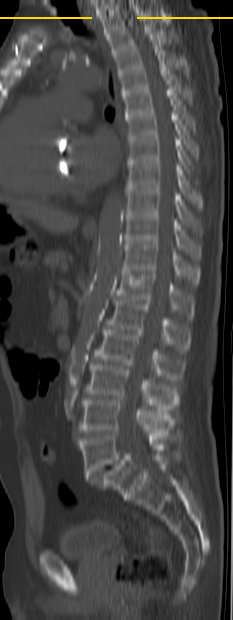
Sagittal CT along the spine; the yellow line, broken over the vertebra, marks the level of the next picture.
The line runs through the body of T1.
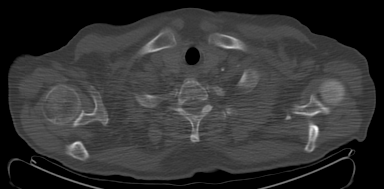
Transverse CT slice, bone window.
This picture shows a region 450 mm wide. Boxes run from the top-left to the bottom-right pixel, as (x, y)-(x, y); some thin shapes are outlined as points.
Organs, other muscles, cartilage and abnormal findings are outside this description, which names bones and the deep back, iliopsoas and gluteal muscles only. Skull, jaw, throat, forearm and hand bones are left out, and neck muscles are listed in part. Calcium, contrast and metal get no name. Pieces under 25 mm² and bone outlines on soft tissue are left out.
Structures:
- Part of C7: (182, 80)-(193, 85)
- T1 vertebra: outline (193, 82) (204, 88) (207, 98) (189, 99) (180, 107) (194, 115) (211, 107) (198, 123) (198, 140) (194, 142) (190, 139) (192, 126) (189, 120) (169, 108) (177, 103) (181, 87)
- Part of T2: (219, 112)-(225, 117)
- Left 1st rib: (238, 73)-(256, 91) and (216, 88)-(221, 93)
- Left 2nd rib: (224, 107)-(232, 114)
- Right 1st rib: (137, 94)-(156, 107)
- Left clavicle: (212, 34)-(248, 51)
- Right clavicle: (136, 30)-(175, 57)
- Left humerus: (315, 78)-(345, 109)
- Right humerus: (42, 85)-(81, 125)
- Left scapula: (287, 93)-(330, 118) and (305, 121)-(320, 151)
- Right scapula: (69, 90)-(107, 126) and (65, 141)-(88, 159)
- Left deep back muscles: (202, 116)-(224, 140)
- Right deep back muscles: (163, 115)-(188, 138)